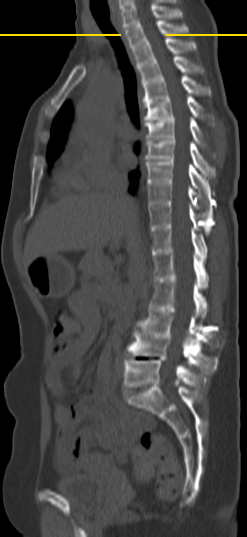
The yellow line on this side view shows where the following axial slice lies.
The slice is at T2.
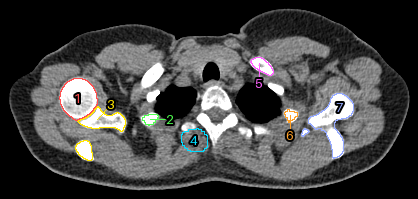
Axial CT, soft-tissue window.
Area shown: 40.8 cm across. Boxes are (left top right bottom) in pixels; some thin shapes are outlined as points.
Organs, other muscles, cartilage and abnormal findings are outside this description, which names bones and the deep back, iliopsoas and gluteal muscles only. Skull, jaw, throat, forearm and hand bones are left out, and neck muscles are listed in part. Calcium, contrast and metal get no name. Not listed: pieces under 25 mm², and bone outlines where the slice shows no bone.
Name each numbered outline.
1: right humerus
2: right 2nd rib
3: right scapula
4: right deep back muscles
5: left clavicle
6: left 2nd rib
7: left scapula
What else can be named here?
T2 vertebra: (201 86 230 110) and outline 198,115 207,118 216,126 221,125 224,120 234,118 237,120 235,124 221,131 213,147 207,129 196,119
Part of T3: (182 123 193 130) and (239 128 250 136) and (225 114 235 119)
Left 1st rib: (268 85 283 94)
Left 3rd rib: (254 127 263 132)
Right 1st rib: (147 91 158 100)
Right clavicle: (141 63 163 89)
Left deep back muscles: (221 131 247 154)